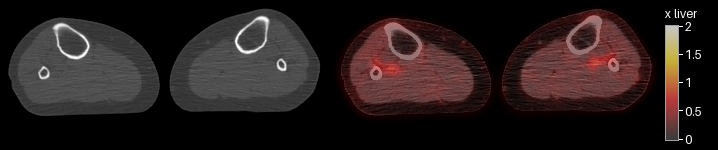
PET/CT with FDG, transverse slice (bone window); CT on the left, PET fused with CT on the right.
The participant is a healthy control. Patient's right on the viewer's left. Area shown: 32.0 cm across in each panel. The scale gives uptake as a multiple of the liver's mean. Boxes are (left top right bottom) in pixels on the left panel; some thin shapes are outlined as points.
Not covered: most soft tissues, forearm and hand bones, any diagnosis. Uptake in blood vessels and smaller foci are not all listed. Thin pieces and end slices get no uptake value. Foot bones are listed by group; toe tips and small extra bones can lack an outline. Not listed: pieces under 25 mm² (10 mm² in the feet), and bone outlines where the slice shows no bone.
Lower legs.
| Structure | Location | Uptake |
|---|---|---|
| left fibula | (276 58 286 71) | - |
| right fibula | (38 66 49 79) | - |
| left tibia | (234 15 269 54) | about 0.2 x liver |
| right tibia | (52 22 89 60) | about 0.1 x liver |